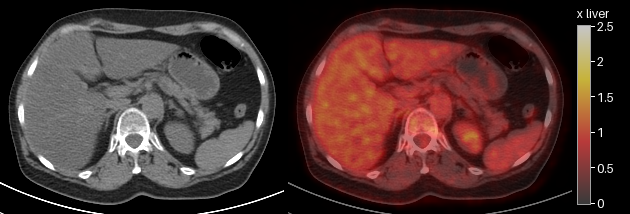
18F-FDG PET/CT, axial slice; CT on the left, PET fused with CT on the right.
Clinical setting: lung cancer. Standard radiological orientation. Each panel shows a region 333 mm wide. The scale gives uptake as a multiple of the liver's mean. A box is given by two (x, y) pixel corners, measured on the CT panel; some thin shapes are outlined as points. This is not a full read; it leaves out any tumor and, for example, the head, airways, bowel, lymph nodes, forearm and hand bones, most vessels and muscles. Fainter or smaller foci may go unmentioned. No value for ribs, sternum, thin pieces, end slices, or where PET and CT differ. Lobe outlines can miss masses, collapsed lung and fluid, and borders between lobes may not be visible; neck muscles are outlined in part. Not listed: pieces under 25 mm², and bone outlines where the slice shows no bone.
Abdomen.
Left adrenal gland: (169, 100)-(182, 115). Right adrenal gland at (103, 109)-(115, 129). Left kidney (164, 122)-(193, 153): mean uptake 1.0 times the liver's. Liver (24, 32)-(178, 168): mean uptake on this slice 1.0 times the whole liver's mean. Pancreas, outline (155, 75) (170, 78) (195, 99) (201, 108) (213, 112) (219, 125) (210, 134) (202, 136) (201, 122) (194, 111) (191, 98) (175, 97), mean uptake 0.6 times the liver's. Spleen (194, 121)-(252, 171): mean uptake 0.8 times the liver's. The stomach is at (168, 50)-(219, 99), mean uptake 0.4 times the liver's. The aorta is at (142, 94)-(163, 117), mean uptake 0.9 times the liver's. The inferior vena cava is at (106, 98)-(129, 109). Portal and splenic vein: (106, 85)-(131, 97) and (176, 98)-(191, 112). The left deep back muscles are at (141, 154)-(182, 185), mean uptake 0.4 times the liver's. Right deep back muscles, (90, 157)-(130, 188), mean uptake 0.5 times the liver's. Vertebrae (parts of two levels), (117, 109)-(152, 156) and (133, 163)-(139, 173), mean uptake 1.0 times the liver's. The right ribs are at (28, 60)-(36, 76) and (19, 105)-(23, 123) and (110, 135)-(118, 150) and (39, 157)-(53, 169) and (79, 172)-(91, 177). The left ribs are at (257, 69)-(264, 84) and (256, 111)-(262, 126) and (151, 135)-(161, 149) and (225, 153)-(241, 166) and (180, 168)-(193, 173).